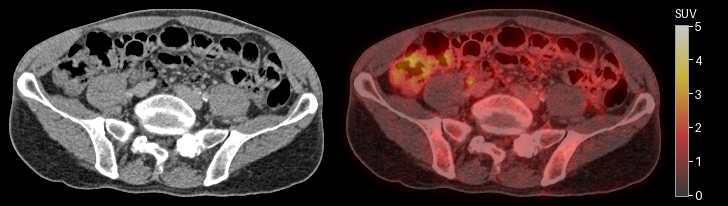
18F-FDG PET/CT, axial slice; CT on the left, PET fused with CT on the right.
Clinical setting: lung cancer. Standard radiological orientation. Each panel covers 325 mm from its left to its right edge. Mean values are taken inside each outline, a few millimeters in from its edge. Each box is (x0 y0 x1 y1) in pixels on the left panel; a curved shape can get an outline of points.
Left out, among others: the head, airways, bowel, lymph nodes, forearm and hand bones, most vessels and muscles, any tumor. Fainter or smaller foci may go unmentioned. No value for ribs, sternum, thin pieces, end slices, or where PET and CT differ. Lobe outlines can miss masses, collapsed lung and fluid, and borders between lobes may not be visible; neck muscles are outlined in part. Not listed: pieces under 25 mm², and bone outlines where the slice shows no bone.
Pelvis.
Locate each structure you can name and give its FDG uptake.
Left iliac artery: (201 92 208 102). The right iliac artery is at (129 80 137 88). Left iliac vein (175 85 202 110): SUVmean 1.5. Right iliac vein: (132 82 148 96). Left deep back muscles, (164 162 202 187), SUVmean 0.7. Right deep back muscles (120 154 153 182): SUVmean 0.7. The left gluteus medius is at outline 306,117 307,127 288,144 246,167 234,168 235,157 247,143, SUVmean 0.6. The right gluteus medius is at outline 29,98 77,126 91,142 93,156 81,158 52,138 27,105, SUVmean 0.6. Left psoas, (209 85 246 117), SUVmean 0.8. Left iliacus, (234 114 283 130), SUVmean 0.7. The right psoas is at (87 74 126 111), SUVmean 0.8. The right iliacus is at (46 94 97 117), SUVmean 0.7. The left ilium is at outline 304,92 314,95 316,110 290,124 246,139 233,155 226,178 214,184 204,184 207,168 232,131 253,134 277,125 294,111, SUVmean 1.2. Right ilium outline 23,72 34,75 43,96 58,108 83,120 102,118 103,134 113,146 116,178 95,167 94,143 79,122 27,96 18,88 18,78: SUVmean 1.2. The sacrum is at (140 120 226 153) and (104 118 134 142) and (134 135 157 150) and (160 154 166 162), SUVmean 1.2. The vertebra is at (135 95 194 124) and (143 145 163 158), SUVmean 1.6.